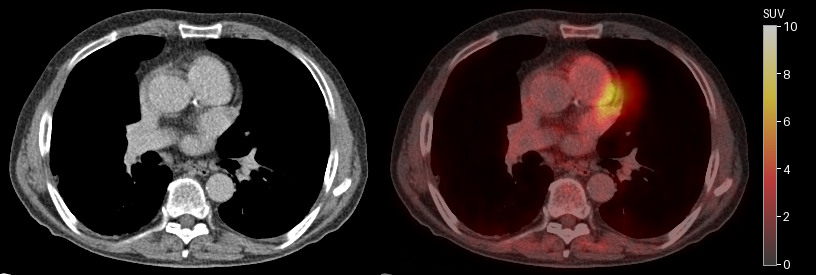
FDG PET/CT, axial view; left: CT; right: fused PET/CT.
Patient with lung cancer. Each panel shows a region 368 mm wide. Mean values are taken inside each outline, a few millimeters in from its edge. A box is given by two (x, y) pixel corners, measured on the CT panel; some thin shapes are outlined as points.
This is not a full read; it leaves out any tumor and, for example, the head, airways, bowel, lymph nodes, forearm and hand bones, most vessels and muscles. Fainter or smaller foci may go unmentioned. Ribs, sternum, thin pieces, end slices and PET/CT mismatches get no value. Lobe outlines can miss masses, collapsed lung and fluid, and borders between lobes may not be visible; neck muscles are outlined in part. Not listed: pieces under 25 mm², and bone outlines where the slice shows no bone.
Thoracic level.
| Structure | Location | Uptake |
|---|---|---|
| left lower lobe | (220, 155)-(326, 237) | SUVmean about 0.6 |
| right lower lobe | (58, 161)-(171, 236) | SUVmean about 0.5 |
| right middle lobe | (64, 60)-(139, 142) | - |
| left upper lobe | (206, 40)-(328, 159) | SUVmean about 0.4 |
| right upper lobe | outline (137, 35) (160, 38) (159, 51) (139, 60) (127, 60) (97, 82) (78, 86) (69, 95) (63, 110) (63, 126) (72, 135) (91, 138) (105, 133) (123, 143) (126, 141) (122, 160) (84, 169) (58, 180) (50, 165) (50, 141) (55, 109) (67, 78) (77, 64) (93, 52) (127, 36) | SUVmean about 0.4 |
| left atrium | (184, 138)-(193, 146) | - |
| right atrium | (141, 83)-(145, 96) | - |
| aorta | (147, 75)-(189, 111) and (206, 173)-(234, 202) | SUVmean about 1.6 |
| main pulmonary artery | (186, 55)-(229, 103) | SUVmean about 2.6 |
| pulmonary artery | (129, 132)-(169, 156) and (244, 160)-(254, 169) | SUVmean about 1.7 |
| left deep back muscles | (192, 237)-(236, 256) | - |
| right deep back muscles | (143, 235)-(180, 254) | SUVmean about 1.7 |
| left scapula | (333, 179)-(349, 195) | - |
| sternum | (179, 24)-(220, 37) | - |
| vertebrae (parts of three levels) | (167, 178)-(206, 217) and (169, 223)-(179, 226) and (166, 224)-(208, 242) and (183, 250)-(188, 256) | SUVmean about 1.8 |
| right ribs | outline (103, 38) (108, 43) (106, 45) (90, 52) (74, 65) (72, 63) (70, 65) (73, 56) (84, 47) and (40, 112)-(51, 156) and outline (49, 184) (52, 189) (56, 190) (76, 220) (74, 228) (79, 232) (73, 231) (61, 216) (53, 202) and (157, 209)-(168, 228) and (136, 231)-(150, 239) | - |
| left ribs | outline (301, 56) (319, 70) (330, 92) (333, 114) (327, 109) (323, 92) (311, 70) (301, 60) and (324, 152)-(337, 191) and outline (317, 209) (311, 222) (293, 242) (282, 248) (277, 248) (286, 242) (287, 233) | - |